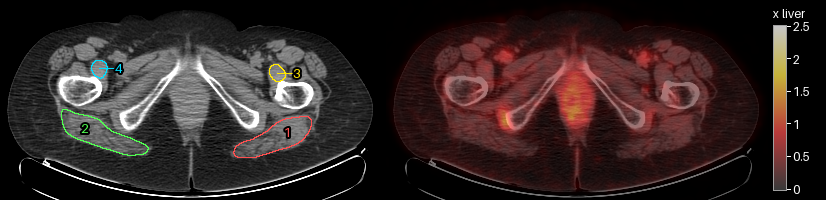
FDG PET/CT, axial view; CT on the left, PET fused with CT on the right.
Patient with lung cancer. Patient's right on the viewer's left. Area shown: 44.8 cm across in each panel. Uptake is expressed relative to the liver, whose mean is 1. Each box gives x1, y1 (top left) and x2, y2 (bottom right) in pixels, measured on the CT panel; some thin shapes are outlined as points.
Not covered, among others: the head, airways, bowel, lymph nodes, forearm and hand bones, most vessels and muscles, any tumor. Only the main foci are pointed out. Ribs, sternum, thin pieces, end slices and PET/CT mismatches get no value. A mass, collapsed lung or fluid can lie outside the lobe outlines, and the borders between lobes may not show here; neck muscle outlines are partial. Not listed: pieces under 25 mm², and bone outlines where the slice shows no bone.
Pelvic level.
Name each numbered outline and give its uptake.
1: left gluteus maximus, mean uptake 0.3 times the liver's
2: right gluteus maximus, mean uptake 0.3 times the liver's
3: left iliopsoas, mean uptake 0.3 times the liver's
4: right iliopsoas, mean uptake 0.5 times the liver's
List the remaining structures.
Left ischium and pubic bone: outline 198,58 204,70 234,100 257,112 258,122 253,128 248,129 241,125 230,108 193,68 192,64; mean uptake 0.3 times the liver's
Right ischium and pubic bone: outline 177,63 185,65 167,83 140,122 133,129 126,129 121,123 120,113 141,102; mean uptake 0.3 times the liver's
Left femur: x1=275 y1=80 x2=313 y2=109; mean uptake 0.3 times the liver's
Right femur: x1=58 y1=75 x2=102 y2=106; mean uptake 0.3 times the liver's